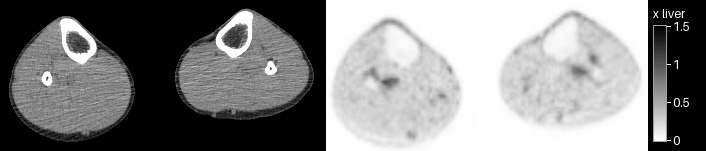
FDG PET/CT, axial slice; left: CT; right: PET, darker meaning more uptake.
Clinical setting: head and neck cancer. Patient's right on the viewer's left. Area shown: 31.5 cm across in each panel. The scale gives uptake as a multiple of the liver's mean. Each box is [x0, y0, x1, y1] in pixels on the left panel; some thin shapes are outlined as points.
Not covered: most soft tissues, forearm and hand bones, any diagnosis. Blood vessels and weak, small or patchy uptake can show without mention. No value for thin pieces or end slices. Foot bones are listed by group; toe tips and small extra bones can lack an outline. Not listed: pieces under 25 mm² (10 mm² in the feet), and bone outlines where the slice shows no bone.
Lower legs.
| Structure | Location | Uptake |
|---|---|---|
| left fibula | [265, 61, 275, 75] | - |
| right fibula | [42, 72, 51, 85] | - |
| left tibia | [216, 11, 252, 58] | mean uptake 0.1 times the liver's |
| right tibia | [60, 18, 95, 63] | mean uptake 0.1 times the liver's |